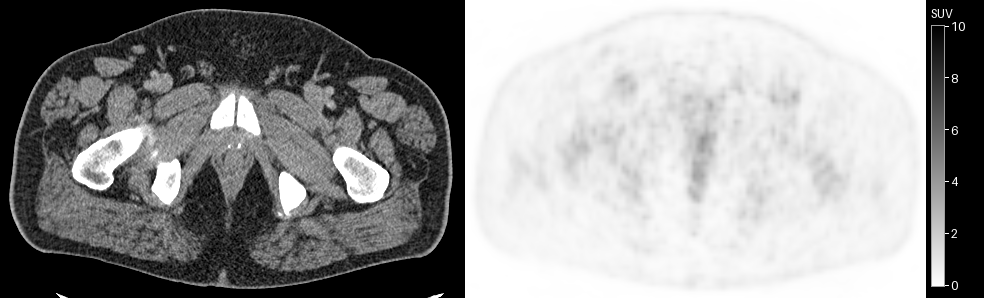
PET/CT with FDG, axial view; left: CT; right: PET, darker meaning more uptake.
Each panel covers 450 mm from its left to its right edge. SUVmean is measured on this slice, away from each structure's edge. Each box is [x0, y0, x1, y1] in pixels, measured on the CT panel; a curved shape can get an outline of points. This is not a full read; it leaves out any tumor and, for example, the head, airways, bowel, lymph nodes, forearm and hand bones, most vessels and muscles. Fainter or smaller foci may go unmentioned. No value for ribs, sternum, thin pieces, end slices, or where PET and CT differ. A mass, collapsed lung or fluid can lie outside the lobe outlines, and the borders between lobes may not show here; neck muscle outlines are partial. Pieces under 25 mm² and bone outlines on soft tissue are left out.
Pelvic level.
| Structure | Location | Uptake |
|---|---|---|
| right femoral vein | [155, 75, 171, 90] | - |
| left gluteus maximus | [254, 199, 413, 268] | SUVmean 0.5 |
| right gluteus maximus | [45, 183, 197, 259] | SUVmean 0.5 |
| left iliopsoas | [340, 111, 362, 144] | SUVmean 0.8 |
| right iliopsoas | [108, 86, 137, 121] | SUVmean 0.7 |
| left ischium | [278, 172, 305, 215] | SUVmean 1.4 |
| left pubic body | [237, 95, 259, 136] | SUVmean 2.0 |
| right ischium | [152, 160, 181, 204] | SUVmean 1.6 |
| right pubic body | [211, 94, 234, 130] | SUVmean 1.8 |
| left femur | [333, 147, 388, 202] | SUVmean 1.5 |
| right femur | [72, 124, 154, 189] | SUVmean 1.3 |